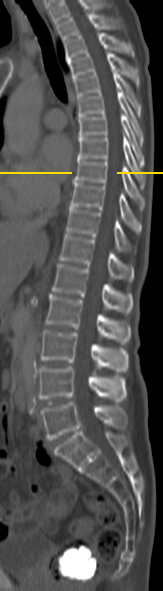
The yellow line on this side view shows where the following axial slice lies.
The line crosses the T9 vertebral body.
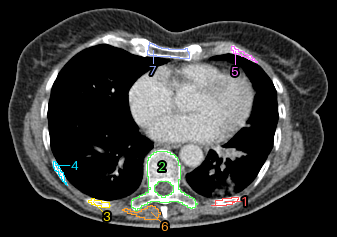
Transverse CT slice, soft-tissue window.
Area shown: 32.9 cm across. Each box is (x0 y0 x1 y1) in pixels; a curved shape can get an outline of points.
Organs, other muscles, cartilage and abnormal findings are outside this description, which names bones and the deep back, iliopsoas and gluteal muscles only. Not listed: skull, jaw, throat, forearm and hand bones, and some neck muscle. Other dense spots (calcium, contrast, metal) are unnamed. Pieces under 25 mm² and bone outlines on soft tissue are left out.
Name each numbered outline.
1: left 9th rib
2: T9 vertebra
3: right 9th rib
4: right 8th rib
5: left 4th rib
6: right deep back muscles
7: sternum
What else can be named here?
Part of T8: (161 206 166 216)
Left 5th rib: (273 78 281 93)
Left 6th rib: (279 105 284 117)
Left 7th rib: (275 129 280 150)
Left 8th rib: (255 161 267 185)
Right 4th rib: (90 37 106 45)
Right 5th rib: (47 72 57 90)
Right 6th rib: (41 101 47 117)
Right 7th rib: (44 129 49 148)
Left deep back muscles: (168 205 209 219)